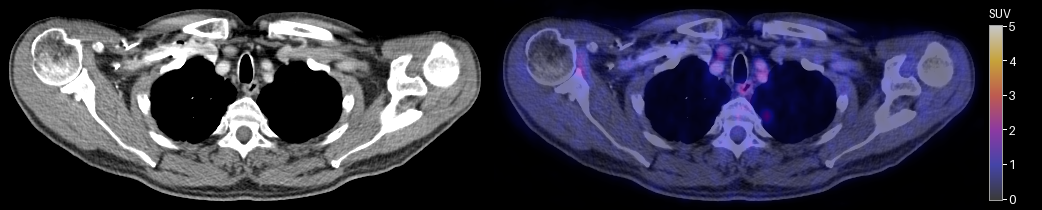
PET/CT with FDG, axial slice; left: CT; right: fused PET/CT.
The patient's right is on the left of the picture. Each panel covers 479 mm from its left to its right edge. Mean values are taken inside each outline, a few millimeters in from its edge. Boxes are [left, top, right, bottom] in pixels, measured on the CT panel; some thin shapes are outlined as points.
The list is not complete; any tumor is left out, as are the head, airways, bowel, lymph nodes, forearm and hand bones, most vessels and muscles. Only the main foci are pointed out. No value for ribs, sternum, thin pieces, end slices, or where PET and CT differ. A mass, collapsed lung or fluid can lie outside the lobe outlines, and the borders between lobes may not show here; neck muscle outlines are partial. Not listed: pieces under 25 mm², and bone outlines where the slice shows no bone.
Lower neck and top of the chest.
Left upper lobe, [257, 64, 341, 142], SUVmean 0.4. The right upper lobe is at [151, 58, 235, 142], SUVmean 0.3. Left deep back muscles [248, 149, 281, 172]: SUVmean 0.6. Right deep back muscles, [203, 147, 239, 174], SUVmean 0.5. Left clavicle, [270, 22, 333, 39], SUVmean 0.5. Right clavicle, [182, 19, 227, 37], SUVmean 0.6. The left humerus is at [423, 43, 458, 88], SUVmean 0.3. The right humerus is at [32, 28, 81, 85], SUVmean 0.3. Left scapula, outline 407,55 410,57 406,74 420,77 426,85 426,92 404,96 395,109 398,114 413,109 421,111 422,115 382,136 369,147 348,155 335,166 333,160 370,140 380,129 379,114 392,101 388,88 391,65 394,60, SUVmean 0.5. Right scapula, outline 83,67 95,85 98,116 122,142 146,154 154,165 123,147 73,92 62,91 62,87 and [93, 43, 103, 52], SUVmean 0.7. The vertebrae (parts of two levels) are at [226, 98, 262, 120] and outline 232,121 258,124 259,134 273,143 275,148 256,145 242,155 233,146 219,145 217,143 228,134, SUVmean 1.0. The right ribs are at [160, 61, 184, 74] and [139, 96, 150, 112] and [213, 117, 227, 134] and [151, 133, 178, 148]. The left ribs are at [308, 59, 328, 72] and [343, 96, 352, 111] and [261, 119, 276, 137] and [322, 126, 345, 143].